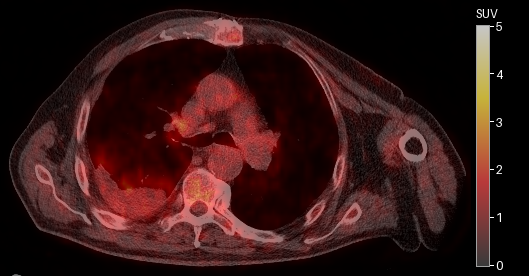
FDG PET/CT, axial view; fused image.
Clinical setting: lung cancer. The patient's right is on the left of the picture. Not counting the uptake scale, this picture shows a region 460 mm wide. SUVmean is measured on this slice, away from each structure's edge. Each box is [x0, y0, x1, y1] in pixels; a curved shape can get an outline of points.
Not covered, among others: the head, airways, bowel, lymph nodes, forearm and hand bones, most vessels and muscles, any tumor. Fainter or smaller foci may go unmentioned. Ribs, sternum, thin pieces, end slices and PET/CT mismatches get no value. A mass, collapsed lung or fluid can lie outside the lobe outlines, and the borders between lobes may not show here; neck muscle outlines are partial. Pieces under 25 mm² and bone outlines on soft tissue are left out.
Thoracic level.
| Structure | Location | Uptake |
|---|---|---|
| lower lobe of the left lung | [231, 165, 315, 229] | mean SUV 0.5 |
| lower lobe of the right lung | [99, 148, 190, 197] | mean SUV 0.9 |
| upper lobe of the left lung | [234, 45, 338, 197] | mean SUV 0.3 |
| upper lobe of the right lung | [88, 41, 224, 164] | mean SUV 0.4 |
| aorta | [197, 74, 235, 109] and [208, 145, 242, 180] | mean SUV 1.3 |
| pulmonary artery | [231, 102, 269, 167] | mean SUV 1.2 |
| left paraspinal muscles | [202, 227, 236, 249] | mean SUV 0.7 |
| right paraspinal muscles | [156, 225, 192, 246] | mean SUV 0.8 |
| left humerus | [399, 129, 426, 161] | mean SUV 0.4 |
| left scapula | outline 355,202 360,207 360,213 354,221 341,223 331,233 318,240 306,241 309,238 327,235 | mean SUV 1.1 |
| right scapula | outline 37,165 49,171 57,197 73,210 85,214 89,221 60,202 55,197 52,187 38,179 35,172 | mean SUV 1.0 |
| sternum | [210, 19, 242, 46] | - |
| vertebrae (parts of two levels) | [160, 170, 233, 234] and [194, 225, 201, 246] | mean SUV 1.9 |
| right ribs | [146, 33, 162, 44] and [77, 102, 89, 141] and [76, 158, 89, 195] and [94, 210, 125, 229] | - |
| left ribs | outline 294,48 304,53 323,76 335,102 335,113 313,68 294,51 and [333, 156, 344, 189] and outline 226,197 229,198 227,208 237,219 256,230 281,236 281,240 242,237 216,208 218,202 and [304, 202, 324, 226] | - |